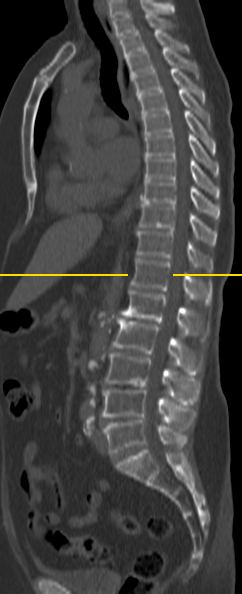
The yellow line on this side view shows where the following axial slice lies.
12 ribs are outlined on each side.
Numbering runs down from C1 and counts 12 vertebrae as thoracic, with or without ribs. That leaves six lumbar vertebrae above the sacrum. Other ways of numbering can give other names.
The slice is at L1.
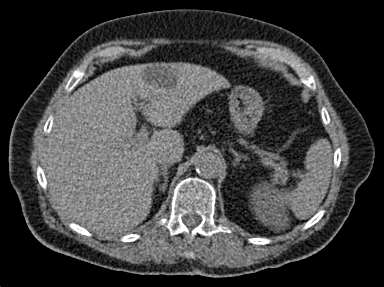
Axial CT, soft-tissue window.
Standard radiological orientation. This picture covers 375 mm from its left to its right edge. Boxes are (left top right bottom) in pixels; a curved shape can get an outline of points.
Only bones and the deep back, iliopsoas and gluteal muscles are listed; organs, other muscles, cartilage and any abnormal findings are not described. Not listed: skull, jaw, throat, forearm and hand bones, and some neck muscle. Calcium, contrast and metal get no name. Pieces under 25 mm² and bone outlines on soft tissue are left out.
Anatomy:
- L1 vertebra: (167 179 229 235)
- Left 8th rib: (304 77 314 87)
- Left 9th rib: (321 108 328 122)
- Left 10th rib: (335 148 340 165)
- Left 11th rib: (306 211 325 227)
- Left 12th rib: (250 238 271 244)
- Right 8th rib: (67 72 81 88)
- Right 9th rib: (44 115 52 131)
- Right 10th rib: (38 166 44 187)
- Right 11th rib: (70 223 89 235)
- Right 12th rib: (121 234 138 241)
- Left deep back muscles: (196 234 260 264)
- Right deep back muscles: (116 231 185 261)